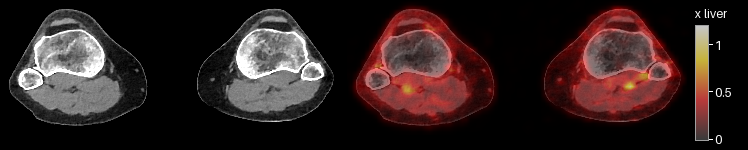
[18F]FDG PET/CT, axial slice; CT on the left, PET fused with CT on the right.
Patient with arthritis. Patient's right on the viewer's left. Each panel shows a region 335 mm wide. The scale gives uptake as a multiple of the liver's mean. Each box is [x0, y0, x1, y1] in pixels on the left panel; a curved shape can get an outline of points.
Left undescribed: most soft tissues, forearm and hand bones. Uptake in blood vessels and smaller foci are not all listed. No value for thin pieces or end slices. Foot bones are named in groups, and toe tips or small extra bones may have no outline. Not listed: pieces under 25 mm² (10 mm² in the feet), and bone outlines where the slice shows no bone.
Level of the knees.
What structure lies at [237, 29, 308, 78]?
Left tibia, mean uptake 0.1 times the liver's.
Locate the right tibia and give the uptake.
At [34, 29, 104, 77]; mean uptake 0.1 times the liver's.
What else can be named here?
Left fibula: [302, 61, 324, 80]; mean uptake 0.1 times the liver's
Right fibula: [19, 67, 42, 89]; mean uptake 0.1 times the liver's